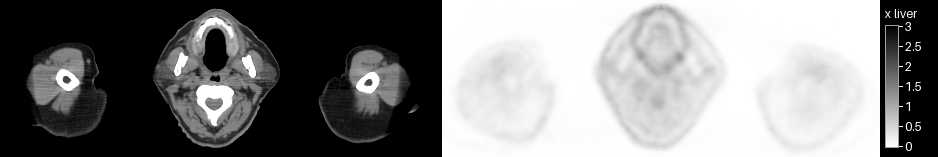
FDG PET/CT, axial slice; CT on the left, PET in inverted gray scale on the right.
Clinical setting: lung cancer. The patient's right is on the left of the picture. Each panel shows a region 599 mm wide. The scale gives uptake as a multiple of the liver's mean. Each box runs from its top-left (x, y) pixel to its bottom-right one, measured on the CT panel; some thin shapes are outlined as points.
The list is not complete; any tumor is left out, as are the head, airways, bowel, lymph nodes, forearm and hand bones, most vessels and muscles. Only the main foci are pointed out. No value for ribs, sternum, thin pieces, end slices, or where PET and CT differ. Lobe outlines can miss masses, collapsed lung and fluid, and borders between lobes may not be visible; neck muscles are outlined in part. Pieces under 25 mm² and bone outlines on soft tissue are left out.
Level of the upper cervical spine.
Structures:
Left humerus: (357, 72) to (379, 92); about 0.3 x liver
Right humerus: (56, 69) to (77, 89); about 0.2 x liver
Cervical vertebra: (197, 86) to (232, 125); about 0.6 x liver